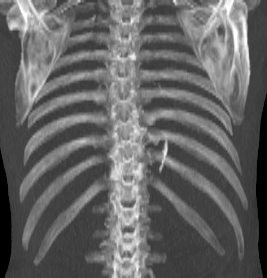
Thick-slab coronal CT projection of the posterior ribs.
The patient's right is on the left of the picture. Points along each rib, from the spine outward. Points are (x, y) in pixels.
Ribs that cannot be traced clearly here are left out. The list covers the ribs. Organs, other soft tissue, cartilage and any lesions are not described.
Right 2nd rib: (56, 12)
Left 2nd rib: (195, 4)
Right 3rd rib: (95, 6) (76, 10)
Left 3rd rib: (153, 3) (174, 5)
Right 4th rib: (98, 21) (77, 26)
Left 4th rib: (157, 19) (177, 23)
Right 5th rib: (97, 37) (76, 40)
Left 5th rib: (154, 38) (176, 37)
Right 6th rib: (95, 54) (73, 58) (53, 70)
Left 6th rib: (153, 54) (174, 55) (194, 61)
Right 7th rib: (93, 74) (73, 77) (52, 86)
Left 7th rib: (152, 76) (173, 74) (193, 79)
Right 8th rib: (94, 95) (73, 98) (53, 105)
Left 8th rib: (152, 93) (173, 93) (194, 100)
Right 9th rib: (95, 117) (75, 119) (54, 128)
Left 9th rib: (153, 116) (174, 115) (196, 122)
Right 10th rib: (97, 140) (77, 144) (57, 157)
Left 10th rib: (155, 136) (176, 139) (198, 150)
Right 11th rib: (99, 158) (78, 169) (57, 185)
Left 11th rib: (157, 155) (178, 167) (199, 181)
Right 12th rib: (99, 185) (78, 205) (56, 227)
Left 12th rib: (157, 184) (178, 203) (198, 222)